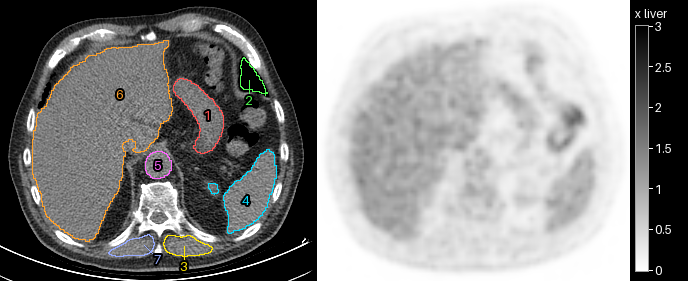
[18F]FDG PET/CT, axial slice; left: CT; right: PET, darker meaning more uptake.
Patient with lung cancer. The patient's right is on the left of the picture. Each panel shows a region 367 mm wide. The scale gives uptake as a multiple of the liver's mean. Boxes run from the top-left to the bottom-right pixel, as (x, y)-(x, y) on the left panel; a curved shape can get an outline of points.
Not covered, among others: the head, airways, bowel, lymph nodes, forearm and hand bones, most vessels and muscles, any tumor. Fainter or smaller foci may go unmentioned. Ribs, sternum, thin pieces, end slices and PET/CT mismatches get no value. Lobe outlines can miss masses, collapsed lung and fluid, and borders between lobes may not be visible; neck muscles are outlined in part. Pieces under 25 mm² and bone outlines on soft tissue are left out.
Level of the lung bases and upper abdomen.
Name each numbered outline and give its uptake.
1: stomach, mean uptake 0.8 times the liver's
2: left upper lobe
3: left deep back muscles, mean uptake 0.4 times the liver's
4: spleen, mean uptake 0.9 times the liver's
5: aorta, mean uptake 0.8 times the liver's
6: liver, mean uptake on this slice 1.0 times the whole liver's mean
7: right deep back muscles, mean uptake 0.4 times the liver's
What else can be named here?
Inferior vena cava: (123, 140)-(134, 151)
Vertebrae (parts of two levels): (138, 183)-(181, 235) and (155, 246)-(160, 254); mean uptake 0.7 times the liver's
Right ribs: (27, 110)-(33, 130) and (24, 149)-(29, 163) and (32, 187)-(38, 202) and outline (134, 214) (138, 218) (138, 222) (133, 226) (127, 237) (117, 244) (109, 244) (128, 228) (134, 219) and (55, 231)-(81, 246)
Left ribs: (275, 102)-(283, 120) and (281, 145)-(287, 159) and (273, 184)-(280, 201) and (181, 214)-(215, 241) and (235, 224)-(260, 240)